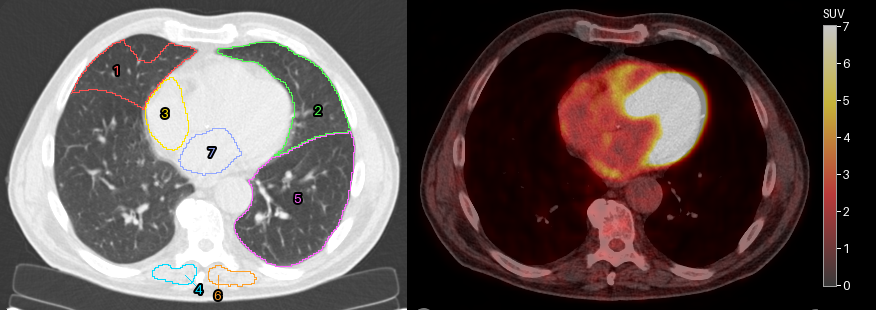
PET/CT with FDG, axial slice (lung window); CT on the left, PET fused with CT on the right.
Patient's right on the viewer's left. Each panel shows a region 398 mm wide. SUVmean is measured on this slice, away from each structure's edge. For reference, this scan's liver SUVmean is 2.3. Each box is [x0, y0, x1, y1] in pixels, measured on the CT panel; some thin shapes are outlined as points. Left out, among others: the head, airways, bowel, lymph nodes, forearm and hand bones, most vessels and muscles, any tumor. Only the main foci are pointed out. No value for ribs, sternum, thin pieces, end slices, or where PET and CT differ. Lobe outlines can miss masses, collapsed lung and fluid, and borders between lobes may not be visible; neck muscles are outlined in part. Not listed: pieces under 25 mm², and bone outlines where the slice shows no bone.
Chest.
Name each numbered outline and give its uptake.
1: right middle lobe, SUVmean 0.4, well below the liver
2: left upper lobe, SUVmean 0.4, well below the liver
3: right atrium, SUVmean 2.3, similar to the liver
4: right deep back muscles, SUVmean 0.9
5: left lower lobe, SUVmean 0.4, well below the liver
6: left deep back muscles, SUVmean 0.8
7: left atrium, SUVmean 2.3, similar to the liver
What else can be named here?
Right lower lobe: [54, 90, 194, 263]; SUVmean 0.5, well below the liver
Right upper lobe: [125, 34, 170, 61]
Myocardium: outline 255,77 273,77 284,83 293,110 282,146 270,158 248,162 243,159 243,154 264,145 274,133 282,110 280,99 268,87 254,90 234,107 220,106 218,99; above SUV 7, the top of the scale
Left ventricle: [209, 88, 281, 153]; above SUV 7, the top of the scale
Right ventricle: [188, 59, 256, 98]; SUVmean 3.7, above the liver
Aorta: [215, 177, 251, 213] and [189, 97, 202, 121]; SUVmean 1.4, below the liver
Sternum: [179, 25, 229, 42]
Vertebrae (parts of two levels): [175, 201, 238, 269] and [196, 273, 203, 284]; SUVmean 1.7
Right ribs: outline 85,60 84,67 71,87 67,99 62,107 57,109 58,97 66,82 81,62 and [43, 137, 53, 166] and [49, 193, 67, 230] and outline 81,251 114,267 130,268 139,272 128,276 109,275 92,266 81,255
Left ribs: [297, 47, 308, 53] and [337, 87, 356, 127] and [351, 162, 364, 196] and [328, 220, 351, 252] and [258, 264, 301, 278]